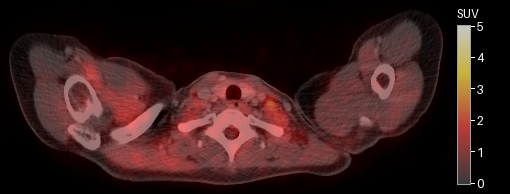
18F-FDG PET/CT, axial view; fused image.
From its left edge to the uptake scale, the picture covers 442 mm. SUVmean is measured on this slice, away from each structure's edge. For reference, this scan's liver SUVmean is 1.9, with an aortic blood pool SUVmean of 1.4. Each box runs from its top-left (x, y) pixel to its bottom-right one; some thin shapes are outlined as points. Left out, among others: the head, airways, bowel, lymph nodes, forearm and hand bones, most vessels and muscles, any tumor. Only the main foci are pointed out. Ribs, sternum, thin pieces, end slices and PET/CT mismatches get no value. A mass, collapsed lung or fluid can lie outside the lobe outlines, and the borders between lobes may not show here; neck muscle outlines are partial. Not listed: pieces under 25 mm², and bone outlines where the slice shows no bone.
Level of the thoracic inlet.
Left thyroid lobe at (233, 81) to (255, 100). Right thyroid lobe: (212, 81) to (232, 98). Left deep back muscles (236, 144) to (263, 166): SUVmean about 0.9. Right deep back muscles (198, 141) to (225, 164): SUVmean about 0.7. The right clavicle is at outline (158, 103) (161, 104) (158, 112) (137, 136) (122, 143) (111, 137) (112, 130) (127, 126), SUVmean about 1.1. The left humerus is at (371, 63) to (393, 99), SUVmean about 0.7. The right humerus is at (64, 75) to (102, 123), SUVmean about 0.8. Left scapula: (361, 118) to (370, 124). Right scapula (68, 118) to (100, 149): SUVmean about 0.6. Vertebra, outline (224, 110) (240, 112) (252, 131) (257, 133) (238, 145) (231, 160) (220, 141) (204, 134) (204, 130) (212, 127), SUVmean about 1.3. Right rib: (178, 115) to (212, 131). Left rib at (250, 117) to (281, 135).